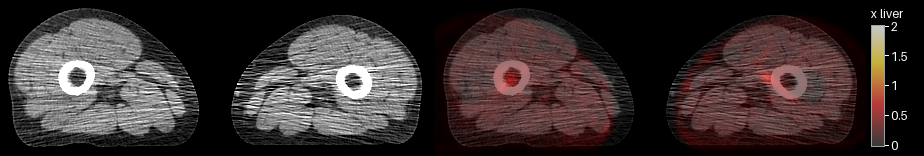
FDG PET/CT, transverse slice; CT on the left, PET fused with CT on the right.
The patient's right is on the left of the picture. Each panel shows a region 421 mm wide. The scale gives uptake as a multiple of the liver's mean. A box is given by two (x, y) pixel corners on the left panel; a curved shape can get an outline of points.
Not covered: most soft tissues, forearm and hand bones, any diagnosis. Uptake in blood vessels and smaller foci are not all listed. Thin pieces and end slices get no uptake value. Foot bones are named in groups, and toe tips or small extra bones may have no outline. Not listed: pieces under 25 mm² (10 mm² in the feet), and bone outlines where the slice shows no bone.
The slice passes through the thighs.
| Structure | Location | Uptake |
|---|---|---|
| left femur | (336, 65)-(371, 98) | mean uptake 0.2 times the liver's |
| right femur | (58, 60)-(94, 95) | mean uptake 0.4 times the liver's |